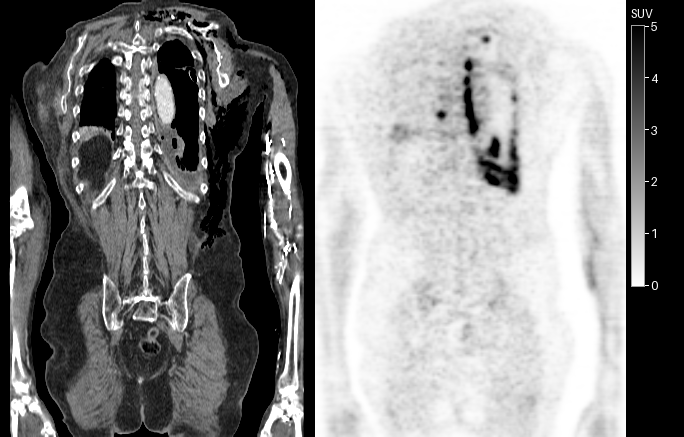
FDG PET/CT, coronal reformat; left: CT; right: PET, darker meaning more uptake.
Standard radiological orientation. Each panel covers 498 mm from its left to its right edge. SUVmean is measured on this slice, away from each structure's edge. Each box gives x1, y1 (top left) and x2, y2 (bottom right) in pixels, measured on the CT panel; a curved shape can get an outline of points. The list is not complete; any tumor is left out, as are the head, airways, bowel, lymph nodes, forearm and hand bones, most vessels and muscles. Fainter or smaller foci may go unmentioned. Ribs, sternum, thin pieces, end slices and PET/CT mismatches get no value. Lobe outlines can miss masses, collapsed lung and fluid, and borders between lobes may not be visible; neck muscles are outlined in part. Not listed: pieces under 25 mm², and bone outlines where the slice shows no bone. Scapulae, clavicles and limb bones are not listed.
The plane lies in the back part of the trunk.
| Structure | Location | Uptake |
|---|---|---|
| liver | x1=82 y1=131 x2=89 y2=138 | - |
| left lower lobe | x1=158 y1=62 x2=197 y2=157 | SUVmean 0.7 |
| right lower lobe | x1=80 y1=60 x2=116 y2=138 | SUVmean 0.9 |
| left upper lobe | x1=157 y1=39 x2=195 y2=74 | SUVmean 0.8 |
| aorta | x1=155 y1=75 x2=174 y2=125 | SUVmean 1.6 |
| left deep back muscles | x1=147 y1=180 x2=189 y2=293 and x1=140 y1=21 x2=160 y2=40 | SUVmean 0.7 |
| right deep back muscles | x1=95 y1=180 x2=140 y2=295 and x1=112 y1=23 x2=133 y2=44 | SUVmean 0.7 |
| left gluteus maximus | x1=169 y1=294 x2=226 y2=428 | SUVmean 0.7 |
| right gluteus maximus | x1=70 y1=289 x2=121 y2=427 | SUVmean 0.7 |
| left gluteus medius | x1=189 y1=281 x2=200 y2=295 | - |
| left hip bone | x1=168 y1=272 x2=190 y2=331 | SUVmean 1.0 |
| right hip bone | x1=102 y1=274 x2=119 y2=327 | SUVmean 1.2 |
| sacrum | x1=114 y1=289 x2=174 y2=329 | SUVmean 0.7 |
| vertebrae (parts of 15 levels) | x1=135 y1=21 x2=138 y2=31 and x1=155 y1=28 x2=160 y2=37 and x1=133 y1=34 x2=144 y2=44 and x1=115 y1=43 x2=151 y2=57 and x1=124 y1=56 x2=130 y2=68 and x1=141 y1=58 x2=144 y2=74 and x1=125 y1=77 x2=130 y2=91 and x1=138 y1=79 x2=146 y2=93 and x1=125 y1=94 x2=130 y2=104 and x1=138 y1=94 x2=144 y2=106 and x1=125 y1=111 x2=130 y2=119 and x1=140 y1=111 x2=144 y2=121 and x1=123 y1=126 x2=130 y2=140 and x1=141 y1=126 x2=148 y2=136 and x1=122 y1=141 x2=134 y2=166 and x1=140 y1=141 x2=151 y2=164 and x1=147 y1=159 x2=155 y2=173 and x1=123 y1=167 x2=128 y2=177 and x1=131 y1=171 x2=151 y2=188 and x1=152 y1=182 x2=155 y2=190 and x1=124 y1=186 x2=128 y2=190 and x1=138 y1=193 x2=144 y2=209 and x1=140 y1=216 x2=144 y2=232 and x1=143 y1=234 x2=147 y2=254 and x1=143 y1=257 x2=148 y2=273 and x1=143 y1=276 x2=147 y2=288 | SUVmean 1.2 outside the focus |
| right ribs | x1=113 y1=56 x2=121 y2=65 and x1=80 y1=64 x2=93 y2=76 and x1=120 y1=71 x2=125 y2=82 and x1=75 y1=86 x2=83 y2=95 and x1=120 y1=90 x2=124 y2=98 and x1=73 y1=105 x2=79 y2=117 and x1=118 y1=107 x2=122 y2=115 and x1=117 y1=126 x2=122 y2=134 and x1=72 y1=131 x2=78 y2=142 and x1=113 y1=148 x2=120 y2=158 and x1=72 y1=158 x2=78 y2=168 and outline 114,178 114,183 103,202 93,207 95,199 98,198 98,195 101,194 103,189 and x1=76 y1=184 x2=82 y2=192 | - |
| left ribs | x1=166 y1=26 x2=191 y2=38 and x1=152 y1=43 x2=158 y2=50 and x1=192 y1=51 x2=201 y2=61 and x1=147 y1=58 x2=151 y2=67 and x1=198 y1=71 x2=204 y2=80 and x1=145 y1=75 x2=148 y2=85 and x1=198 y1=88 x2=204 y2=100 and x1=147 y1=92 x2=148 y2=98 and x1=199 y1=107 x2=203 y2=119 and x1=148 y1=109 x2=151 y2=115 and x1=150 y1=126 x2=153 y2=132 and x1=200 y1=131 x2=204 y2=143 and x1=154 y1=146 x2=160 y2=153 and x1=201 y1=158 x2=206 y2=168 and outline 164,173 168,174 182,191 195,195 198,199 197,202 182,198 166,181 and x1=200 y1=184 x2=206 y2=194 | - |
Increased uptake in the chest, left of the midline, next to the aorta covers x1=147 y1=58 x2=162 y2=134 (peak above SUV 5, the top of the scale). Focal uptake in the left lung field, in or next to the left lower lobe, at x1=173 y1=137 x2=184 y2=158: peak above SUV 5, the top of the scale. Increased uptake in the chest, left of the midline, next to the left lower lobe and a left rib covers x1=164 y1=139 x2=202 y2=190 (peak above SUV 5, the top of the scale). A focus of increased uptake lies at the edge of the spine, at x1=123 y1=113 x2=129 y2=117; peak above SUV 5, the top of the scale. There is a focus of increased uptake in the chest, left of the midline, next to the left upper lobe (peak SUV 4.4 in this picture), at x1=167 y1=36 x2=173 y2=42. There is a focus of increased uptake in the chest, left of the midline, next to the left lower lobe and a left rib (peak SUV 3.8 in this picture), at x1=197 y1=96 x2=200 y2=100. At the edge of a vertebra, degenerative change or muscle can take up FDG; infection, inflammation or a tumor can look the same.